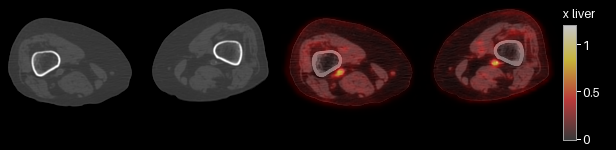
18F-FDG PET/CT, axial view (bone window); CT on the left, PET fused with CT on the right.
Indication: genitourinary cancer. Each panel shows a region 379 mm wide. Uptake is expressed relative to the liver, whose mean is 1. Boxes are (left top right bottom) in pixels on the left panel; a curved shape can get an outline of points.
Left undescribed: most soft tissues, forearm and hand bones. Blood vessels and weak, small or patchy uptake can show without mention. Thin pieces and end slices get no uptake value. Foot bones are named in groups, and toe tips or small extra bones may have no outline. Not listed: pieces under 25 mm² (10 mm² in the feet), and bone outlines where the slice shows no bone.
The slice passes through the thighs.
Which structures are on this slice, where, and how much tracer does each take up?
On this slice:
- Left femur: (213 40 242 65); about 0.1 x liver
- Right femur: (31 50 60 76); about 0.1 x liver